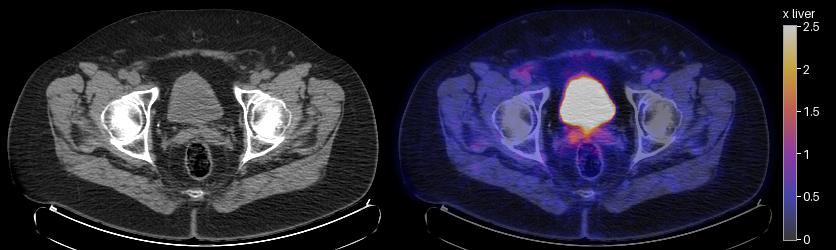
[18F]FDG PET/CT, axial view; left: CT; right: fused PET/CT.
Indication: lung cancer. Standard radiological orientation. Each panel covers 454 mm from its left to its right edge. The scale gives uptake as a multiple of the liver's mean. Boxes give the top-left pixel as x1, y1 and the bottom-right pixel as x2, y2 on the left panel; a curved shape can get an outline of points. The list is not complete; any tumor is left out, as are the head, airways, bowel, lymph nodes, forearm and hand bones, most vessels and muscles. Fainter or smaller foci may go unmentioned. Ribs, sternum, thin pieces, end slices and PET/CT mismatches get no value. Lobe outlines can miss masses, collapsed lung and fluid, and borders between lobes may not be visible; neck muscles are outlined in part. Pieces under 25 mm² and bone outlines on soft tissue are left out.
Pelvis.
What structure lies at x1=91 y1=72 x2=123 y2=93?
Right iliopsoas muscle, about 0.4 x liver.
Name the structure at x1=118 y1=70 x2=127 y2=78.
Right femoral artery.
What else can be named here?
Coccyx or lowest sacrum: x1=187 y1=191 x2=203 y2=197
Left gluteus minimus: outline 310,107 313,108 310,123 301,135 292,141 294,133
Right gluteus minimus: outline 79,107 92,130 104,144 93,141 81,132 77,118
Left gluteus medius: x1=300 y1=115 x2=332 y2=154
Right pelvic bone around the acetabulum: x1=111 y1=88 x2=157 y2=162; about 0.5 x liver
Right gluteus maximus: outline 63,151 93,157 119,170 147,178 171,195 175,205 170,211 161,212 114,187 82,177 64,165; about 0.4 x liver
Left external iliac or femoral artery: x1=261 y1=70 x2=272 y2=78
Right gluteus medius: x1=50 y1=101 x2=85 y2=150; about 0.5 x liver
Left femur: x1=252 y1=97 x2=290 y2=138; about 0.1 x liver
Right femur: x1=101 y1=97 x2=140 y2=140; about 0.2 x liver
Bladder: x1=168 y1=72 x2=222 y2=124; peak above the display maximum of 2.5 x liver
Left gluteus maximus: outline 322,151 326,153 326,162 320,175 312,182 262,196 231,210 221,211 216,206 216,198 240,181; about 0.3 x liver
Left pelvic bone around the acetabulum: x1=235 y1=88 x2=283 y2=163; about 0.3 x liver
Left iliopsoas muscle: x1=264 y1=70 x2=301 y2=94; about 0.3 x liver
Left external iliac or femoral vein: x1=250 y1=73 x2=261 y2=84
Right external iliac or femoral vein: x1=127 y1=73 x2=139 y2=85